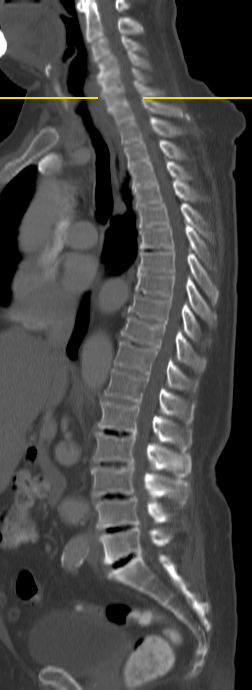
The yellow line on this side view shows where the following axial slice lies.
The slice is at C6.
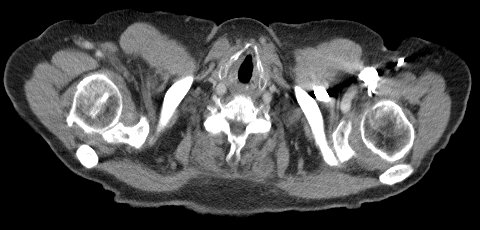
CT, axial slice, soft-tissue window.
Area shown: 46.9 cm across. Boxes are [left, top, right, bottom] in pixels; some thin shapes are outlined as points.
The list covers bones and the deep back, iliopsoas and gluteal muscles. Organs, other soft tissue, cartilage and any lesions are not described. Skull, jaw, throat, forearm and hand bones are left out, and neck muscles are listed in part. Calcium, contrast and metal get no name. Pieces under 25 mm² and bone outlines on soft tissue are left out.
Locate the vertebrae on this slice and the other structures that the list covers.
C6 vertebra: outline 214,97 219,98 221,104 230,103 235,97 247,98 257,109 256,116 250,120 220,117 228,124 228,133 232,137 245,137 239,157 234,151 226,159 232,145 228,133 206,128 221,122 217,116 221,107 215,103 and [249, 106, 270, 131] and [208, 107, 216, 113]. Part of C7: [204, 115, 220, 126] and [246, 121, 267, 131]. Left clavicle at outline 295,87 303,90 315,103 326,141 340,167 325,160. Right clavicle: outline 188,76 193,78 191,88 183,94 169,129 161,138 155,139 153,133 158,127 168,90. Left humerus at [360, 100, 413, 162]. Right humerus: [67, 74, 122, 135]. The left scapula is at [331, 123, 363, 166] and [380, 163, 411, 184]. Right scapula at [99, 117, 148, 148] and [77, 144, 97, 167]. The left deep back muscles (part) are at [243, 140, 270, 173]. The right deep back muscles (part) are at [194, 137, 222, 167].